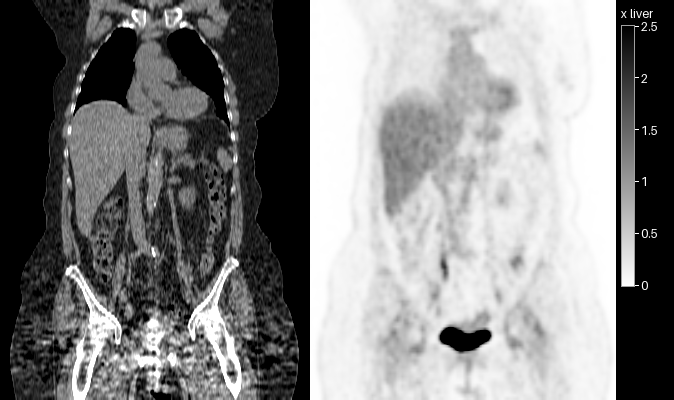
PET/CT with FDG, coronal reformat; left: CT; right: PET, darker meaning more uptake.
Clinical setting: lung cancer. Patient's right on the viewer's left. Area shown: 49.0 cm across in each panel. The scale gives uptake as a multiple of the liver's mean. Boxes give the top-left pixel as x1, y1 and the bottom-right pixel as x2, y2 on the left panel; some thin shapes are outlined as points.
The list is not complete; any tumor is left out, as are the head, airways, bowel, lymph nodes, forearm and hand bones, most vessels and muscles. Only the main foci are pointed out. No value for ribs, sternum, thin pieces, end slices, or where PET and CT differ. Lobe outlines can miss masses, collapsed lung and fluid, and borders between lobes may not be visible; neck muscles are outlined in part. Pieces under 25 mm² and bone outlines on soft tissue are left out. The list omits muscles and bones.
The plane lies in the middle of the trunk.
| Structure | Location | Uptake |
|---|---|---|
| left adrenal gland | x1=170 y1=159 x2=179 y2=171 | - |
| urinary bladder | x1=133 y1=325 x2=176 y2=346 | peak over 2.5 x liver, where the scale ends |
| left kidney | x1=178 y1=184 x2=196 y2=208 | - |
| liver | x1=70 y1=100 x2=137 y2=236 and x1=143 y1=131 x2=149 y2=146 | mean uptake on this slice 1.1 times the whole liver's mean |
| left lower lobe | x1=217 y1=109 x2=227 y2=121 | - |
| right lower lobe | outline 79,94 108,94 109,97 117,97 118,100 126,100 126,102 123,105 122,102 117,102 116,99 92,99 91,102 81,102 75,111 | - |
| right middle lobe | x1=81 y1=75 x2=130 y2=99 | mean uptake 0.3 times the liver's |
| left upper lobe | x1=168 y1=28 x2=225 y2=108 | mean uptake 0.2 times the liver's |
| right upper lobe | x1=86 y1=28 x2=134 y2=77 | mean uptake 0.3 times the liver's |
| pancreas | x1=183 y1=159 x2=196 y2=168 | - |
| spleen | x1=217 y1=147 x2=232 y2=171 | - |
| stomach | x1=158 y1=125 x2=187 y2=152 | mean uptake 0.7 times the liver's |
| myocardium | outline 184,84 188,84 189,87 199,87 199,90 206,94 208,100 206,111 203,112 203,115 199,115 198,118 187,118 186,121 166,118 164,109 167,112 172,112 173,116 191,116 192,112 197,112 201,108 201,97 198,93 194,93 193,90 182,90 181,93 173,93 174,87 183,87 | - |
| right atrium | x1=127 y1=81 x2=156 y2=115 | mean uptake 0.8 times the liver's |
| left ventricle | x1=161 y1=91 x2=201 y2=115 | mean uptake 0.9 times the liver's |
| aorta | x1=136 y1=41 x2=164 y2=96 and x1=147 y1=159 x2=162 y2=211 | mean uptake 0.8 times the liver's |
| left common iliac artery | x1=152 y1=247 x2=159 y2=255 | - |
| left iliac artery | x1=179 y1=291 x2=183 y2=296 | - |
| right common iliac artery | x1=132 y1=250 x2=142 y2=258 | - |
| right iliac artery | x1=119 y1=291 x2=123 y2=296 | - |
| left external iliac vein | x1=183 y1=291 x2=189 y2=302 | - |
| left common iliac vein | x1=145 y1=247 x2=149 y2=255 | - |
| right iliac vein | x1=119 y1=294 x2=126 y2=305 | - |
| right common iliac vein | x1=139 y1=244 x2=140 y2=249 | - |
| inferior vena cava | x1=124 y1=116 x2=150 y2=243 | mean uptake 0.8 times the liver's |
| portal and splenic vein | x1=178 y1=156 x2=192 y2=161 | - |
| pulmonary artery | x1=157 y1=59 x2=175 y2=80 | mean uptake 0.7 times the liver's |